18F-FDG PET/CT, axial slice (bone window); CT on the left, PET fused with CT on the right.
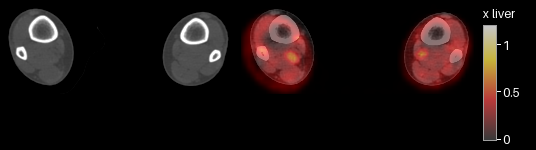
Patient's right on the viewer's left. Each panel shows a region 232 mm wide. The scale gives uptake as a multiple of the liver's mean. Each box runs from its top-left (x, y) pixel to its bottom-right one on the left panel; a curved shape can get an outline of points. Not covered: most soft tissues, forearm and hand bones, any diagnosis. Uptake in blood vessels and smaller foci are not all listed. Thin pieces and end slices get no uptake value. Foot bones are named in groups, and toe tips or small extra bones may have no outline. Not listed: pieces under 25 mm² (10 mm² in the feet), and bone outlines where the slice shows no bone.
The slice passes through the lower legs.
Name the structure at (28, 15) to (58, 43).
Right tibia, mean uptake 0.2 times the liver's.
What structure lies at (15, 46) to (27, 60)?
Right fibula.
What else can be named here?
Left tibia: (180, 17) to (209, 45); mean uptake 0.1 times the liver's
Left fibula: (208, 49) to (220, 62)